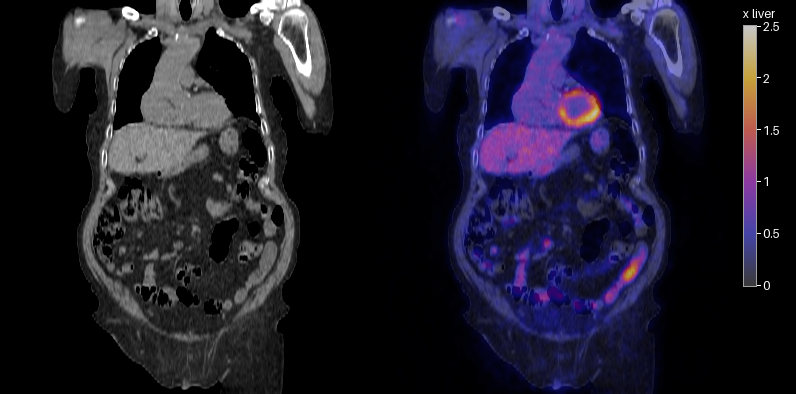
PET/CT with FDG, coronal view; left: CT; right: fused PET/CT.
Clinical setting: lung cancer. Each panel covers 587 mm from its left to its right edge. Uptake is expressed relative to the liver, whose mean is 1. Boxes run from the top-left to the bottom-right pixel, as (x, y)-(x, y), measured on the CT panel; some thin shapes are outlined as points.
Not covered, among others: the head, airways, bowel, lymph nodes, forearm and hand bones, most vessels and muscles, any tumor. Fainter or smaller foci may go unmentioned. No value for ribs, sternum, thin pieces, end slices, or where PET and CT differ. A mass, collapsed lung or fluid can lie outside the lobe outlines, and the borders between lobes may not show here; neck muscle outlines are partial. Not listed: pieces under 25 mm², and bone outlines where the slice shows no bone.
The plane lies in the front part of the trunk.
| Structure | Location | Uptake |
|---|---|---|
| liver | (108, 122)-(202, 174) | here 0.9 times the whole liver's mean |
| left lower lobe | (256, 119)-(259, 121) | - |
| right middle lobe | (113, 81)-(148, 127) | mean uptake 0.2 times the liver's |
| left upper lobe | (196, 28)-(258, 118) | mean uptake 0.2 times the liver's |
| right upper lobe | (117, 38)-(159, 93) | mean uptake 0.2 times the liver's |
| stomach | outline (203, 144) (206, 147) (206, 155) (203, 158) (199, 158) (198, 162) (190, 162) (184, 171) (172, 174) (171, 177) (157, 177) (156, 172) (169, 169) (170, 166) (178, 163) (179, 159) (182, 159) (187, 153) (198, 150) and (219, 128)-(238, 152) | mean uptake 0.7 times the liver's |
| left thyroid lobe | (191, 0)-(201, 18) | - |
| right thyroid lobe | (170, 0)-(180, 21) | - |
| myocardium | outline (201, 91) (216, 91) (217, 94) (221, 94) (227, 103) (228, 118) (221, 127) (196, 127) (185, 115) (184, 109) (189, 109) (189, 112) (199, 122) (206, 122) (207, 125) (212, 125) (213, 122) (218, 122) (222, 118) (223, 109) (219, 99) (215, 99) (214, 96) (201, 96) (200, 99) (191, 99) (193, 94) (200, 94) | mean uptake 1.5 times the liver's |
| right atrium | (141, 84)-(173, 124) | mean uptake 0.7 times the liver's |
| left ventricle | (185, 97)-(222, 124) | mean uptake 0.9 times the liver's |
| right ventricle | (168, 109)-(192, 130) | mean uptake 0.7 times the liver's |
| aorta | (154, 38)-(199, 102) | mean uptake 0.7 times the liver's |
| pulmonary artery | (179, 69)-(192, 87) | mean uptake 0.6 times the liver's |
| left clavicle | (251, 0)-(285, 12) | mean uptake 0.3 times the liver's |
| right clavicle | (123, 9)-(137, 21) | - |
| left humerus | (278, 9)-(310, 74) | mean uptake 0.2 times the liver's |
| right humerus | (76, 19)-(80, 24) | - |
| left scapula | (260, 9)-(273, 24) and (284, 0)-(299, 12) | mean uptake 0.4 times the liver's |
| right ribs | (144, 28)-(157, 37) and (129, 47)-(134, 52) and (119, 59)-(124, 68) and (114, 78)-(118, 90) and (112, 100)-(115, 112) and (106, 125)-(111, 137) and (102, 150)-(106, 165) | - |
| left ribs | (216, 28)-(230, 40) and (237, 44)-(242, 52) and (253, 75)-(256, 83) and (256, 97)-(259, 108) and (262, 122)-(266, 133) and (268, 147)-(272, 162) | - |
Further areas of uptake in the abdomen or pelvis: (256, 269)-(261, 277); peak uptake 2.2 times the liver's mean.